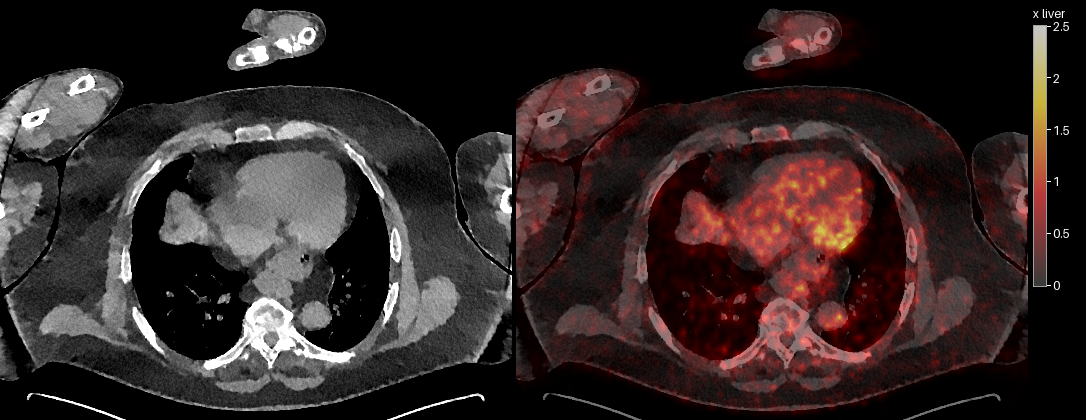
18F-FDG PET/CT, axial view; CT on the left, PET fused with CT on the right.
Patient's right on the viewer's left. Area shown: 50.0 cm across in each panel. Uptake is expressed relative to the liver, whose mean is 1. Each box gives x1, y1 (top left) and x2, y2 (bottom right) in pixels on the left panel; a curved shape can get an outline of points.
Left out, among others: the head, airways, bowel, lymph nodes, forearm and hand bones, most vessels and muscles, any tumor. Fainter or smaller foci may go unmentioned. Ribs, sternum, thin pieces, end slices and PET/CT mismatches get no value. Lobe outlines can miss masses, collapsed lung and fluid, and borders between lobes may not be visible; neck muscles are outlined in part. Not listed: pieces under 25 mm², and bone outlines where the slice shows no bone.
Level of the lung bases and upper abdomen.
Liver, x1=161 y1=190 x2=212 y2=248, mean uptake on this slice 0.8 times the whole liver's mean. Left lower lobe, x1=307 y1=244 x2=389 y2=351, mean uptake 0.3 times the liver's. The right lower lobe is at x1=133 y1=246 x2=246 y2=360, mean uptake 0.2 times the liver's. The right middle lobe is at outline 181,158 189,158 188,165 182,176 168,184 151,230 157,246 148,253 142,272 133,278 130,243 136,203 147,183 167,164, mean uptake 0.2 times the liver's. The left upper lobe is at x1=335 y1=177 x2=389 y2=265, mean uptake 0.1 times the liver's. Myocardium x1=278 y1=162 x2=347 y2=249: mean uptake 1.0 times the liver's. The right atrium is at x1=211 y1=201 x2=270 y2=255, mean uptake 0.8 times the liver's. Left ventricle, x1=294 y1=171 x2=336 y2=235, mean uptake 1.1 times the liver's. Right ventricle x1=235 y1=151 x2=322 y2=224: mean uptake 0.7 times the liver's. Aorta, x1=301 y1=302 x2=331 y2=328, mean uptake 0.7 times the liver's. Inferior vena cava: x1=238 y1=247 x2=264 y2=263. The left deep back muscles are at x1=277 y1=353 x2=319 y2=375, mean uptake 0.3 times the liver's. Right deep back muscles x1=226 y1=354 x2=263 y2=378: mean uptake 0.3 times the liver's. The left humerus is at x1=500 y1=187 x2=511 y2=212. The right humerus is at x1=0 y1=204 x2=3 y2=217. Sternum at x1=235 y1=125 x2=271 y2=140. The vertebrae (parts of two levels) are at x1=239 y1=299 x2=307 y2=360 and x1=264 y1=353 x2=275 y2=368, mean uptake 0.5 times the liver's. Right ribs at x1=127 y1=187 x2=142 y2=213 and x1=121 y1=247 x2=131 y2=284 and outline 134,310 150,325 156,336 156,344 165,355 155,349 147,340 135,320 and outline 245,327 251,330 252,337 236,358 208,369 200,367 202,363 230,350 244,336. Left ribs: outline 356,153 364,159 365,166 373,174 374,180 384,194 384,198 381,198 375,192 368,176 352,158 and x1=391 y1=231 x2=400 y2=263 and x1=381 y1=285 x2=397 y2=327 and outline 292,328 319,348 336,353 344,351 350,355 344,361 308,356 292,337.